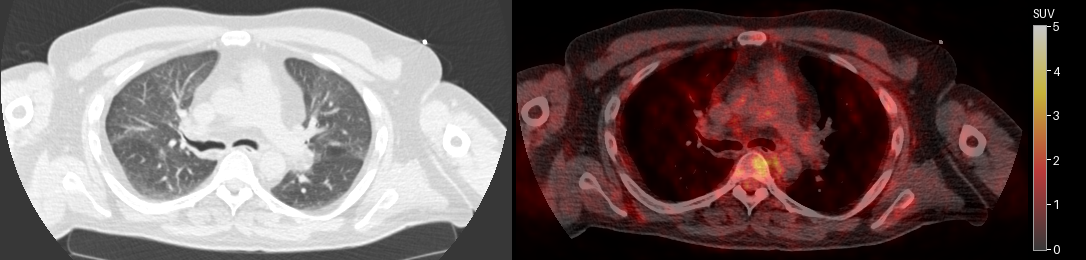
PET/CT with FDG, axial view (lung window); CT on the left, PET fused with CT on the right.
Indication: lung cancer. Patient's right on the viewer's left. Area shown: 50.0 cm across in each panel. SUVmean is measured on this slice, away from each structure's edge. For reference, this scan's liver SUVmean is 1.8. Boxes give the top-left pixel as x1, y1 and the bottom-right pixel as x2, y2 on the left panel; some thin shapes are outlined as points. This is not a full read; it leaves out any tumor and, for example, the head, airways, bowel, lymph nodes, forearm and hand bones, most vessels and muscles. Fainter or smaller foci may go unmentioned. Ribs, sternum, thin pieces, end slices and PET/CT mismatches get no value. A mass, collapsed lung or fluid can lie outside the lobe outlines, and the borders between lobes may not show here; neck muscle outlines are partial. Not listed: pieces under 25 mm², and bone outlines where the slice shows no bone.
Chest.
Structures:
- Left lower lobe: x1=271 y1=157 x2=364 y2=210; SUVmean about 0.4, well below the liver
- Right lower lobe: x1=109 y1=137 x2=216 y2=201; SUVmean about 0.4, well below the liver
- Left upper lobe: x1=284 y1=57 x2=371 y2=161; SUVmean about 0.4, well below the liver
- Right upper lobe: x1=106 y1=49 x2=217 y2=175; SUVmean about 0.5, well below the liver
- Right ventricular outflow tract at its junction with the pulmonary artery: x1=246 y1=66 x2=259 y2=73
- Aorta: x1=214 y1=86 x2=242 y2=115 and x1=260 y1=151 x2=285 y2=179; SUVmean about 1.2, below the liver
- Pulmonary artery: x1=224 y1=68 x2=302 y2=155; SUVmean about 1.2, below the liver
- Left deep back muscles: x1=238 y1=203 x2=277 y2=229; SUVmean about 0.7
- Right deep back muscles: x1=191 y1=200 x2=228 y2=225; SUVmean about 0.7
- Left humerus: x1=443 y1=124 x2=469 y2=156; SUVmean about 0.8
- Right humerus: x1=6 y1=96 x2=33 y2=126; SUVmean about 0.7
- Left scapula: outline 389,189 396,192 395,201 387,207 378,207 362,226 356,227 356,224 367,215; SUVmean about 1.0
- Right scapula: outline 69,172 79,178 88,194 100,207 109,212 108,215 100,212 81,190 64,186 63,179; SUVmean about 0.6
- Sternum: x1=222 y1=31 x2=249 y2=45
- Vertebrae (parts of two levels): x1=217 y1=151 x2=254 y2=182 and x1=218 y1=186 x2=228 y2=193 and x1=240 y1=188 x2=250 y2=193 and outline 217,190 232,197 239,197 241,194 246,193 251,193 251,196 244,199 232,213 231,206 217,195; SUVmean about 2.1
- Right ribs: x1=115 y1=63 x2=140 y2=84 and x1=89 y1=97 x2=103 y2=122 and x1=89 y1=133 x2=100 y2=161 and outline 107,174 127,193 147,203 173,202 205,189 215,178 218,183 189,205 165,212 141,212 114,192 107,182
- Left ribs: x1=314 y1=54 x2=340 y2=73 and x1=365 y1=91 x2=380 y2=113 and x1=375 y1=128 x2=387 y2=156 and outline 372,171 373,176 364,192 342,212 327,219 288,215 273,210 252,187 256,181 260,188 273,198 306,216 327,216 337,210 358,183